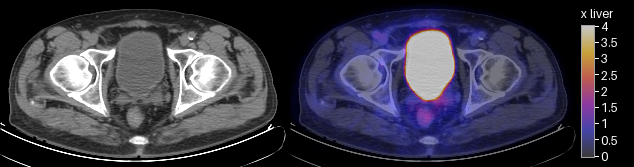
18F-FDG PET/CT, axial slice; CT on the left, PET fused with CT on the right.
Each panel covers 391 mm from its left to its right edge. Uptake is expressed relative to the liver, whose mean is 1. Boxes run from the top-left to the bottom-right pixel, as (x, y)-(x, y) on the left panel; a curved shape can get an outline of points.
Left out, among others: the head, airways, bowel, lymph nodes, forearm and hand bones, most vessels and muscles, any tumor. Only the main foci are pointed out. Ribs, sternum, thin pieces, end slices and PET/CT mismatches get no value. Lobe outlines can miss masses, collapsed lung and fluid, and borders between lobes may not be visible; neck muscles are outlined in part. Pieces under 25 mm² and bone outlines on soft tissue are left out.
Pelvis.
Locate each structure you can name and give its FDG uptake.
| Structure | Location | Uptake |
|---|---|---|
| urinary bladder | (116, 32)-(164, 96) | peak over 4 x liver, where the scale ends |
| left external iliac or femoral artery | (188, 32)-(195, 39) | - |
| right external iliac or femoral artery | (82, 31)-(89, 38) | - |
| left external iliac or femoral vein | (179, 35)-(188, 45) | - |
| right external iliac or femoral vein | (88, 34)-(97, 45) | - |
| left gluteus maximus | (159, 99)-(263, 142) | mean uptake 0.3 times the liver's |
| right gluteus maximus | (29, 108)-(117, 145) | mean uptake 0.4 times the liver's |
| left gluteus medius | (244, 91)-(254, 100) and (252, 69)-(258, 82) | - |
| right gluteus medius | (18, 68)-(36, 103) | mean uptake 0.3 times the liver's |
| left gluteus minimus | (233, 59)-(245, 89) | - |
| right gluteus minimus | (33, 68)-(45, 94) | - |
| left iliopsoas | (197, 32)-(222, 51) | mean uptake 0.3 times the liver's |
| right iliopsoas | (54, 32)-(81, 49) | mean uptake 0.3 times the liver's |
| left hip bone around the acetabulum | outline (167, 49) (191, 49) (200, 53) (193, 62) (186, 66) (184, 78) (188, 83) (192, 82) (213, 93) (212, 96) (176, 114) (175, 109) (180, 92) (180, 73) (178, 64) (170, 57) | mean uptake 0.4 times the liver's |
| right hip bone around the acetabulum | outline (88, 49) (114, 50) (114, 54) (104, 63) (100, 72) (100, 93) (105, 108) (103, 114) (69, 95) (71, 91) (79, 90) (95, 79) (95, 68) (80, 55) | mean uptake 0.6 times the liver's |
| coccyx or lowest sacrum | (130, 137)-(146, 143) | - |
| left femur | (190, 54)-(230, 93) | mean uptake 0.1 times the liver's |
| right femur | (50, 55)-(91, 92) | mean uptake 0.3 times the liver's |